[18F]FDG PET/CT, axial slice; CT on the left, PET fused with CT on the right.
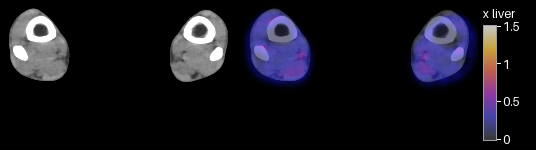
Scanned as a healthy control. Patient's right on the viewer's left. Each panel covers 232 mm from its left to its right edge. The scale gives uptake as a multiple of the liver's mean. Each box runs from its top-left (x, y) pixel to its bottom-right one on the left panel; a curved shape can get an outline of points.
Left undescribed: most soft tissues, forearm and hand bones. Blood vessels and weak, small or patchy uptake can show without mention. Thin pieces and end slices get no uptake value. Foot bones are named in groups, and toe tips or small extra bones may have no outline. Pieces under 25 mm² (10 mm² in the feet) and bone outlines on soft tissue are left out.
Lower legs.
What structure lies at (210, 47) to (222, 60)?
Left fibula.
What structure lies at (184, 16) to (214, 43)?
Left tibia, mean uptake 0.1 times the liver's.
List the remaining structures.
Right fibula: (13, 45) to (27, 60)
Right tibia: (26, 16) to (55, 42); mean uptake 0.1 times the liver's